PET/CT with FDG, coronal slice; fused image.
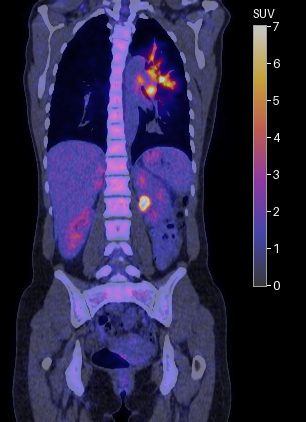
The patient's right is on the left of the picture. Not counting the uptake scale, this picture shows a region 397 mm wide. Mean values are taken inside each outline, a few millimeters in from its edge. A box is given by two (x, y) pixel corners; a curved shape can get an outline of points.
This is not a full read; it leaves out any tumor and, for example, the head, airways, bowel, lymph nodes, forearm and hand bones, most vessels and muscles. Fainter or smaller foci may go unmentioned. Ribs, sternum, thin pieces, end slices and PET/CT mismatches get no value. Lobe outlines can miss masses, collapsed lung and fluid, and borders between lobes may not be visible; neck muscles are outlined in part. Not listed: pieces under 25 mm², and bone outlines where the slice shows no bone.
The plane lies in the back part of the trunk.
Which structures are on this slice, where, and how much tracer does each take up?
Left kidney (134, 167)-(170, 226): mean SUV 2.1. Right kidney (58, 210)-(91, 256): mean SUV 2.4. Liver, (48, 141)-(101, 233), mean SUV 1.7. Lower lobe of the left lung (132, 98)-(190, 162): mean SUV 0.6. The lower lobe of the right lung is at (47, 66)-(110, 151), mean SUV 0.6. The upper lobe of the left lung is at (129, 19)-(187, 102), mean SUV 0.5. Upper lobe of the right lung, (57, 15)-(111, 72), mean SUV 0.4. Spleen, (141, 146)-(190, 194), mean SUV 1.6. The stomach with its contents is at (146, 150)-(159, 162). Aorta (125, 56)-(143, 143): mean SUV 1.3. Pulmonary artery: (143, 73)-(147, 76) and (152, 88)-(154, 91). Left gluteus maximus (188, 371)-(212, 421) and (193, 309)-(212, 359): mean SUV 0.4. Right gluteus maximus, (29, 309)-(57, 421), mean SUV 0.4. Left gluteus medius, (172, 276)-(199, 338), mean SUV 0.5. Right gluteus medius, (45, 278)-(68, 327), mean SUV 0.5. Left psoas muscle (130, 195)-(150, 269): mean SUV 0.5. The left iliacus muscle is at (160, 274)-(169, 280). The right psoas muscle is at (83, 199)-(103, 271), mean SUV 0.6. The right iliacus muscle is at (68, 274)-(81, 284). Left iliac bone outline (180, 266) (185, 268) (185, 273) (177, 281) (172, 291) (170, 298) (171, 320) (170, 325) (166, 327) (151, 316) (152, 309) (154, 308) (157, 291) (166, 288) (169, 279): mean SUV 1.4. Left pelvic bone, (159, 334)-(177, 393), mean SUV 1.4. The right iliac bone is at outline (55, 270) (61, 270) (73, 288) (81, 294) (88, 311) (89, 318) (76, 327) (70, 320) (68, 291) (62, 281) (55, 277), mean SUV 1.4. Right pelvic bone (65, 339)-(83, 395): mean SUV 1.4. Sacrum, (82, 281)-(155, 316), mean SUV 1.8. Left clavicle: (182, 0)-(195, 5). Left femur, (191, 356)-(204, 378), mean SUV 0.3. Right femur at (42, 358)-(50, 368). Left scapula outline (197, 19) (201, 19) (196, 38) (197, 48) (203, 54) (203, 67) (200, 68) (196, 59) (194, 32) (187, 23) (187, 21) (196, 21) and (202, 0)-(216, 12): mean SUV 0.7. The right scapula is at outline (40, 6) (45, 6) (47, 18) (52, 26) (62, 25) (57, 27) (50, 36) (48, 65) (45, 71) (43, 91) (42, 95) (38, 97) (38, 81) (46, 67) (49, 50) (49, 30) (38, 10), mean SUV 0.7. Vertebrae (parts of 18 levels), (112, 0)-(119, 1) and (131, 0)-(139, 3) and (102, 0)-(109, 5) and (112, 2)-(119, 10) and (130, 2)-(147, 12) and (106, 9)-(118, 20) and (124, 13)-(134, 25) and (112, 26)-(130, 40) and (112, 39)-(129, 52) and (112, 53)-(125, 65) and (110, 66)-(123, 80) and (110, 81)-(120, 93) and (108, 94)-(120, 106) and (107, 109)-(121, 123) and (107, 124)-(123, 138) and (106, 141)-(125, 155) and (106, 158)-(127, 173) and (104, 176)-(129, 194) and (103, 197)-(131, 217) and (104, 219)-(129, 239) and (104, 242)-(131, 254) and (117, 255)-(123, 260) and (96, 266)-(111, 277) and (124, 266)-(139, 277) and (110, 272)-(126, 280), mean SUV 2.5. The right ribs are at (91, 8)-(103, 16) and (73, 21)-(84, 33) and (107, 23)-(112, 29) and (109, 36)-(111, 40) and (61, 43)-(65, 52) and (54, 64)-(56, 74) and (50, 84)-(53, 93) and (46, 103)-(49, 112) and (45, 118)-(49, 128) and (44, 137)-(46, 145) and (43, 156)-(46, 166) and (45, 180)-(47, 190) and (49, 206)-(51, 213). Left ribs: (132, 26)-(134, 33) and (167, 32)-(174, 40) and (180, 53)-(184, 63) and (185, 73)-(187, 80) and (186, 90)-(190, 98) and (190, 111)-(192, 117) and (188, 124)-(192, 136) and (190, 141)-(193, 149) and (193, 161)-(194, 172) and (191, 184)-(193, 194) and (185, 210)-(187, 213).
Increased uptake in or close to the left kidney lies at (138, 195)-(150, 211); peak above the display maximum of SUV 7.
An area of increased uptake lies in the left lung field, in or next to the upper lobe of the left lung, covering (137, 45)-(176, 98); peak above the display maximum of SUV 7.